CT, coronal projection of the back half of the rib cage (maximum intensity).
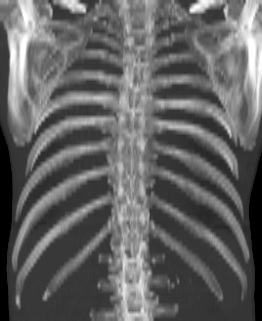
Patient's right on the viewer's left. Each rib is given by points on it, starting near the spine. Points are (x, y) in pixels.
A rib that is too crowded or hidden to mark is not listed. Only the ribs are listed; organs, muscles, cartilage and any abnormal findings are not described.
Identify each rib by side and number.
Left 1st rib: (164, 5)
Left 2nd rib: (186, 10)
Right 3rd rib: (108, 27)
Left 3rd rib: (166, 22) (187, 22)
Right 4th rib: (109, 41) (89, 37)
Left 4th rib: (167, 39) (188, 37)
Right 5th rib: (109, 57) (88, 53)
Left 5th rib: (167, 57) (188, 56)
Right 6th rib: (106, 78) (86, 76) (65, 79)
Left 6th rib: (164, 81) (185, 78) (205, 84)
Right 7th rib: (103, 99) (83, 97) (61, 101)
Left 7th rib: (161, 106) (182, 106) (202, 108)
Right 8th rib: (101, 120) (80, 122) (59, 129)
Left 8th rib: (159, 124) (180, 126) (200, 134)
Right 9th rib: (100, 146) (79, 151) (58, 160)
Left 9th rib: (158, 149) (179, 155) (199, 166)
Right 10th rib: (99, 172) (79, 180) (58, 193)
Left 10th rib: (158, 171) (179, 181) (200, 195)
Right 11th rib: (100, 201) (80, 214) (59, 228)
Left 11th rib: (158, 203) (180, 216) (201, 230)
Right 12th rib: (101, 235) (80, 257) (60, 276)
Left 12th rib: (159, 233) (180, 249) (201, 268)